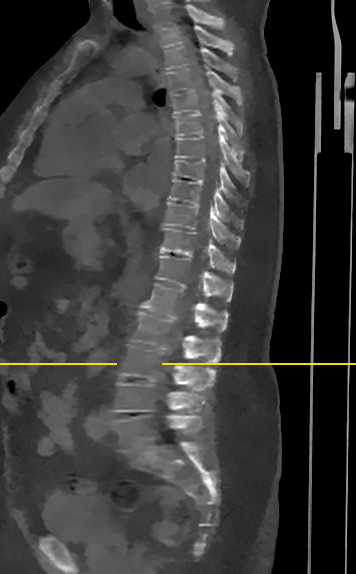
The yellow line on this side view shows where the following axial slice lies.
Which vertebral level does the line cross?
Level: L3.
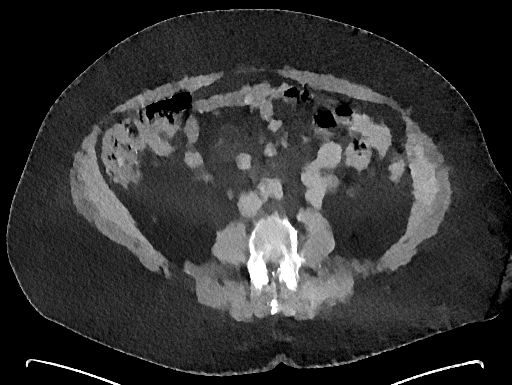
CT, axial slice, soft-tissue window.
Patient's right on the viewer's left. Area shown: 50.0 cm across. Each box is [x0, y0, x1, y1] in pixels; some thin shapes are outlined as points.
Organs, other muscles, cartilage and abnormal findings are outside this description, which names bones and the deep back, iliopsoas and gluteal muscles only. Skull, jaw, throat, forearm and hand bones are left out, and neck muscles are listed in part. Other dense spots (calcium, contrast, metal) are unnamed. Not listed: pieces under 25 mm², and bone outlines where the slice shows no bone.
| Structure | Location |
|---|---|
| part of L2 | [258, 269, 266, 285] and [282, 269, 291, 287] |
| L3 vertebra | [244, 217, 309, 288] and [272, 271, 275, 281] |
| left deep back muscles | [281, 272, 350, 316] |
| right deep back muscles | [200, 280, 268, 319] |
| left psoas | [301, 211, 331, 259] |
| right psoas | [215, 224, 245, 263] |